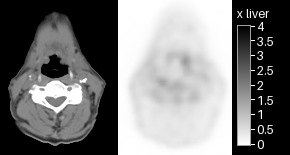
[18F]FDG PET/CT, axial slice; left: CT; right: PET, darker meaning more uptake.
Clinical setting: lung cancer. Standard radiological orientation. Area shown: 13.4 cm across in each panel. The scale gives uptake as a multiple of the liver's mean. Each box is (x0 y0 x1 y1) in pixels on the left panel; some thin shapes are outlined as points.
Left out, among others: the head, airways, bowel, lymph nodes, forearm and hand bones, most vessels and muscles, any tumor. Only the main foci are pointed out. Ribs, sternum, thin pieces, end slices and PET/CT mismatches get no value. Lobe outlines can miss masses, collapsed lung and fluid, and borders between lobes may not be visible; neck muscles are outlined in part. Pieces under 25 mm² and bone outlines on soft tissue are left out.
Level of the middle cervical spine.
Anatomy and uptake:
Cervical vertebra: (30 81 80 112); mean uptake 1.1 times the liver's
Focal uptake in the middle of the neck, left of the midline, in front of the spine, at (65 58 70 64): peak uptake 1.6 times the liver's mean.